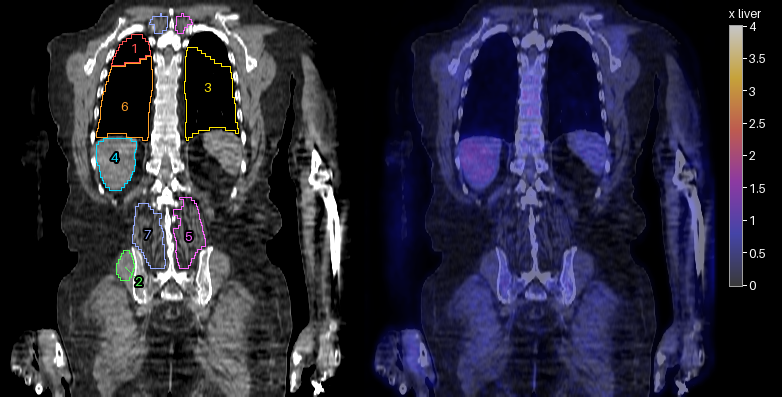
FDG PET/CT, coronal reformat; left: CT; right: fused PET/CT.
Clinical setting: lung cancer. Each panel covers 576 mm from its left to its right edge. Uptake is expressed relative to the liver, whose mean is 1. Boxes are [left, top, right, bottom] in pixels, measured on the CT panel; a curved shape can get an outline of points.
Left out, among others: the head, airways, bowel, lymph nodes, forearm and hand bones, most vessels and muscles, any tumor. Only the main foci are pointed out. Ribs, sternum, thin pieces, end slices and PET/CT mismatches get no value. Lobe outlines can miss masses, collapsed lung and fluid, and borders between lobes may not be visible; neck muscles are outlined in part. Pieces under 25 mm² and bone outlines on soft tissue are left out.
The plane lies in the back part of the trunk.
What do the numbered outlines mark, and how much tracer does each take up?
1: upper lobe of the right lung, about 0.3 x liver
2: right gluteus medius, about 0.5 x liver
3: lower lobe of the left lung, about 0.3 x liver
4: liver, mean uptake on this slice 1.0 times the whole liver's mean
5: left paraspinal muscles, about 0.3 x liver
6: lower lobe of the right lung, about 0.3 x liver
7: right paraspinal muscles, about 0.4 x liver
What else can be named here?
Upper lobe of the left lung: [189, 31, 229, 65]; about 0.3 x liver
Spleen: [202, 131, 241, 174]; about 0.8 x liver
Left gluteus maximus: [199, 281, 254, 396]; about 0.5 x liver
Right gluteus maximus: [87, 275, 144, 393]; about 0.5 x liver
Left gluteus medius: [210, 250, 232, 290]; about 0.5 x liver
Left iliac bone: [196, 247, 211, 302]; about 0.8 x liver
Right iliac bone: [132, 247, 145, 302]; about 0.8 x liver
Sacrum: outline 171,259 172,268 175,269 177,275 179,272 185,272 187,278 193,278 192,287 197,288 199,302 197,299 193,299 185,287 181,287 181,284 172,274 165,278 161,287 157,287 150,299 145,302 149,278 156,278 157,272 162,272 163,275 164,272 167,272 and [162, 288, 181, 299]; about 0.6 x liver
Left humerus: [310, 150, 326, 187]; about 0.3 x liver
Left scapula: outline 216,16 235,16 235,18 233,18 232,21 229,22 229,30 234,31 235,34 238,34 238,37 242,41 243,46 246,47 246,52 248,53 248,55 251,56 252,59 255,59 256,65 254,66 252,71 247,71 244,47 241,46 241,44 238,40 236,40 235,37 230,37 230,34 226,33 225,28 223,27 221,22 218,21
Right scapula: outline 119,19 123,19 123,24 120,25 110,43 99,50 92,71 90,74 86,74 86,63 89,62 89,59 94,58 99,47 108,40 110,34 114,33 118,27
Vertebrae (parts of 15 levels): [170, 9, 172, 15] and [169, 19, 173, 30] and [186, 25, 191, 33] and [160, 31, 179, 40] and [157, 41, 180, 49] and [157, 56, 165, 71] and [168, 56, 176, 71] and [157, 69, 177, 87] and [165, 69, 169, 71] and [154, 88, 176, 102] and [154, 103, 177, 118] and [151, 119, 178, 137] and [151, 138, 179, 155] and [151, 159, 160, 174] and [171, 159, 179, 171] and [173, 178, 189, 190] and [150, 181, 159, 193] and [157, 188, 172, 208] and [165, 209, 169, 224] and [165, 225, 170, 243] and [168, 244, 172, 258]; about 0.9 x liver
Right ribs: outline 132,25 141,25 142,30 133,30 132,33 126,33 125,37 121,37 120,40 118,40 121,31 126,31 127,28 131,28 and [149, 38, 156, 46] and [106, 50, 113, 62] and [154, 53, 158, 62] and [100, 69, 106, 80] and [97, 88, 102, 96] and [94, 109, 97, 118] and [91, 131, 93, 143] and [91, 156, 94, 168] and [146, 163, 149, 171] and [99, 184, 103, 193]
Left ribs: [192, 25, 208, 30] and [214, 28, 227, 43] and [182, 41, 188, 46] and [229, 53, 234, 65] and [177, 53, 180, 62] and [233, 72, 237, 83] and [236, 91, 239, 102] and [237, 109, 241, 121] and [241, 131, 245, 143] and [241, 159, 245, 171] and [232, 188, 235, 196]